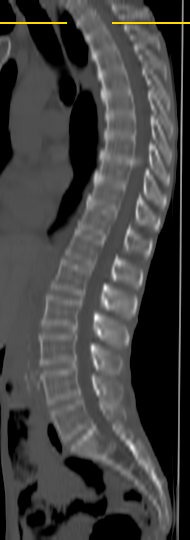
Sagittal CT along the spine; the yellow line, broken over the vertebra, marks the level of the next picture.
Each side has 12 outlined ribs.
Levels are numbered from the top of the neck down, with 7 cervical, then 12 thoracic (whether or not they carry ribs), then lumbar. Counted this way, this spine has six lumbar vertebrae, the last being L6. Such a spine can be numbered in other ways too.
The line crosses the T3 vertebral body.
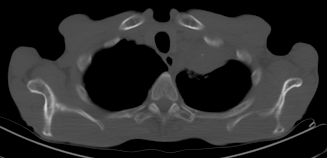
Axial CT, bone window.
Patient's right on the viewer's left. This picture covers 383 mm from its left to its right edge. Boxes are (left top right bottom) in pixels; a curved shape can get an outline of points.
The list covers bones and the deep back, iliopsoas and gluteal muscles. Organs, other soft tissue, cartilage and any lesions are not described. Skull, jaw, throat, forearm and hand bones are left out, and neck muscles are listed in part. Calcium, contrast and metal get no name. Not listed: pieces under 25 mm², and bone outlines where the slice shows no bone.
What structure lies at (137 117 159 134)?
Right deep back muscles.
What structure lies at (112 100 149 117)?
Right 4th rib.
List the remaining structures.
Part of T2: (162 73 168 76)
Right clavicle: (118 16 143 31)
Left 3rd rib: (252 70 260 84)
Left scapula: outline 291,77 297,77 302,82 285,95 279,117 282,131 274,132 277,119 272,114 263,116 257,112 242,117 232,125 239,116 248,111 263,112 271,108 284,81
Right 1st rib: (105 38 118 47)
Left clavicle: (179 16 205 31)
Right 3rd rib: (78 86 87 101)
Left deep back muscles: (168 119 189 134)
Left 1st rib: (205 38 221 47)
Part of T4: (169 104 192 121) and (134 113 149 122) and (149 104 158 111)
T3 vertebra: (152 77 177 100)
Right 2nd rib: (78 57 89 71)
Left 2nd rib: (237 52 250 63)
Right scapula: outline 34,78 41,78 60,101 82,110 99,124 77,112 59,111 52,117 51,135 44,134 44,98 31,92 27,86
Left 4th rib: outline 250,100 246,107 223,118 202,118 187,112 179,104 179,102 183,103 200,113 222,114